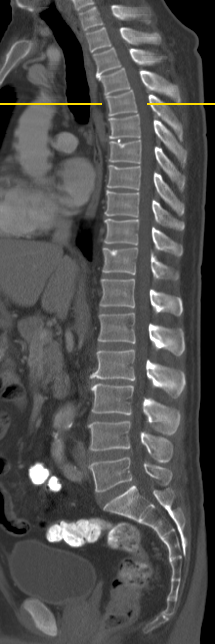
The yellow line on this side view shows where the following axial slice lies.
The slice is at T5.
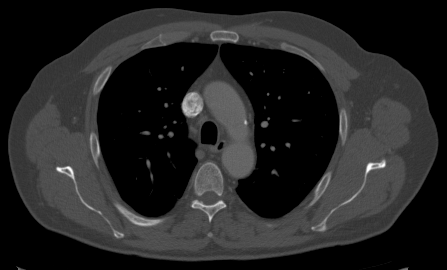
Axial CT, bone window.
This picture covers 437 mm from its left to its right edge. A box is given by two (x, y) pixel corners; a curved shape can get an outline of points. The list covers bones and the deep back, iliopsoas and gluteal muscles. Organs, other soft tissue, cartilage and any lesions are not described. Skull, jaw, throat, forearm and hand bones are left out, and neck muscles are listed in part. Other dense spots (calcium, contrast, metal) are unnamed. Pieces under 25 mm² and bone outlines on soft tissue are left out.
The T5 vertebra is at (194, 162)-(223, 195) and (192, 200)-(225, 220). Left 3rd rib at (289, 46)-(324, 70). Left 4th rib: (340, 109)-(347, 144). Left 5th rib at (309, 172)-(330, 205). Right 3rd rib: (143, 40)-(154, 48). The right 4th rib is at (94, 66)-(111, 93). Right 5th rib at (91, 132)-(99, 167). Right 6th rib at outline (117, 203) (135, 216) (149, 220) (163, 219) (164, 221) (151, 225) (135, 224) (118, 210) (115, 205). Sternum: (210, 30)-(238, 42). The left scapula is at outline (381, 160) (385, 160) (385, 165) (367, 174) (361, 190) (349, 202) (331, 213) (326, 221) (326, 228) (312, 229) (331, 210) (360, 188) (366, 165). Right scapula at outline (59, 166) (72, 168) (77, 189) (83, 200) (99, 211) (112, 227) (122, 234) (121, 236) (115, 236) (107, 221) (81, 201) (72, 179) (56, 169). The left deep back muscles are at (215, 211)-(250, 239). Right deep back muscles at (174, 211)-(205, 238).